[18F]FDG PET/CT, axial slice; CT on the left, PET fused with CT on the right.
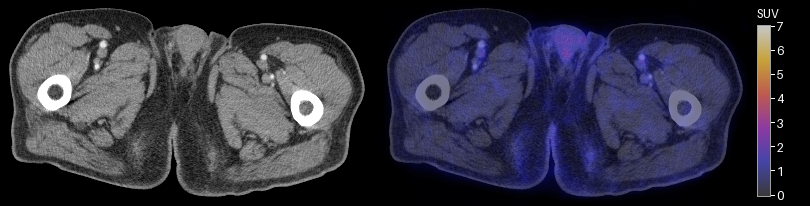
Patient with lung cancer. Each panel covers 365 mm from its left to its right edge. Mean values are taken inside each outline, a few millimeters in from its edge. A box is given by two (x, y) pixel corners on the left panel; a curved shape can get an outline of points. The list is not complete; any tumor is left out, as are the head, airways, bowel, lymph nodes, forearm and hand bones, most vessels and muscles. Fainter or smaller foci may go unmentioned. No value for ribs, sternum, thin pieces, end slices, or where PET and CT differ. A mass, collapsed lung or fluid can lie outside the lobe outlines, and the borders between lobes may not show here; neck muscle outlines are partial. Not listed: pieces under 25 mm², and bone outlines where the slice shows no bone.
Level of the upper thighs, below the pelvic bones.
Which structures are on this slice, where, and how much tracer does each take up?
[{"structure": "left gluteus maximus", "location": "(236, 138)-(324, 178)", "uptake": "SUVmean about 0.5"}, {"structure": "right gluteus maximus", "location": "(30, 122)-(116, 169)", "uptake": "SUVmean about 0.5"}, {"structure": "left femur", "location": "(291, 90)-(323, 126)", "uptake": "SUVmean about 0.6"}, {"structure": "right femur", "location": "(37, 75)-(71, 110)", "uptake": "SUVmean about 0.4"}]